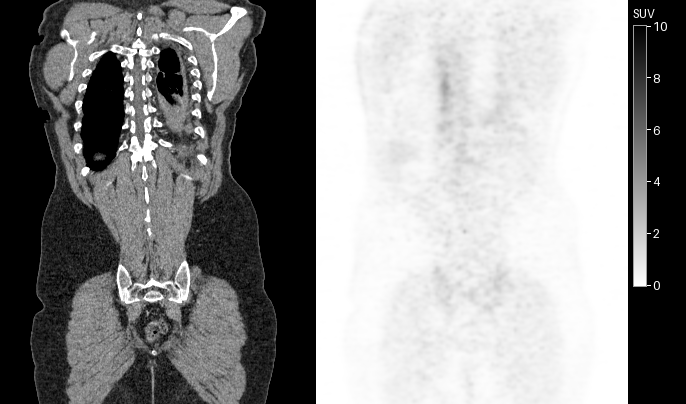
FDG PET/CT, coronal slice; CT on the left, PET in inverted gray scale on the right.
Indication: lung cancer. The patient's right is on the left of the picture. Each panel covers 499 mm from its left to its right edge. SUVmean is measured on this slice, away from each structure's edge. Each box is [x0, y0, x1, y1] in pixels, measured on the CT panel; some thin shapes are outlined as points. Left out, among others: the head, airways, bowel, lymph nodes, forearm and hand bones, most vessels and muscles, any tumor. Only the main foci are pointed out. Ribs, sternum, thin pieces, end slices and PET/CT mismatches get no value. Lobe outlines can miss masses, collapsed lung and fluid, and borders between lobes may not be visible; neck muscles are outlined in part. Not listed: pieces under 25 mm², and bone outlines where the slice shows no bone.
The plane lies in the back part of the trunk.
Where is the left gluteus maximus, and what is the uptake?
At [172, 277, 243, 403]; SUVmean 0.6.
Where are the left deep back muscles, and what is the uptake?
At [149, 150, 190, 279] and [141, 12, 160, 43]; SUVmean 0.7.
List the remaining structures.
Vertebrae (parts of 14 levels): [136, 12, 140, 18] and [136, 27, 140, 34] and [152, 33, 156, 40] and [132, 38, 145, 47] and [121, 47, 135, 56] and [139, 49, 151, 55] and [129, 57, 132, 68] and [141, 59, 145, 69] and [130, 76, 132, 84] and [141, 76, 144, 84] and [130, 91, 132, 100] and [143, 91, 144, 98] and [143, 104, 147, 114] and [130, 106, 133, 114] and [144, 117, 150, 131] and [130, 121, 134, 131] and [129, 134, 156, 159] and [131, 156, 135, 169] and [151, 157, 156, 166] and [141, 166, 146, 179] and [145, 187, 148, 202] and [145, 209, 149, 221] and [147, 228, 150, 234]
Left scapula: outline 233,6 245,9 245,13 213,40 213,49 216,56 215,85 209,98 208,91 213,86 214,70 210,37 201,30 185,30 185,28 199,27 207,32 217,32 229,19; SUVmean 0.7
Right gluteus maximus: [68, 274, 129, 403]; SUVmean 0.6
Left upper lobe: [158, 47, 185, 71]; SUVmean 0.4
Sacrum and coccyx: outline 151,278 157,282 170,280 173,286 179,290 181,301 169,299 171,293 165,287 153,283 135,292 137,300 124,301 127,291 135,282 145,284 and [143, 290, 162, 300] and [152, 350, 156, 354]; SUVmean 1.3
Left lower lobe: [157, 72, 181, 99]
Left ribs: outline 161,33 166,33 169,36 181,37 189,42 191,48 187,45 183,45 180,41 165,38 160,35 and [151, 47, 157, 52] and [188, 56, 196, 64] and [147, 59, 152, 67] and [191, 69, 199, 76] and [146, 72, 150, 81] and [194, 80, 201, 88] and [146, 88, 150, 96] and [192, 93, 199, 101] and [148, 104, 154, 111] and [192, 109, 199, 116] and [152, 119, 160, 126] and [195, 127, 203, 136] and [159, 139, 168, 146] and [199, 155, 205, 163] and [183, 175, 190, 178]
Left ilium: [174, 260, 189, 299]; SUVmean 1.6
Right lower lobe: [81, 51, 123, 169]; SUVmean 0.5
Right ilium: [116, 264, 130, 298]; SUVmean 1.5
Right deep back muscles: [97, 158, 148, 281] and [116, 16, 135, 43]; SUVmean 0.7
Right scapula: outline 63,30 69,31 73,35 75,34 86,42 90,39 93,32 93,38 90,42 82,44 78,41 75,44 76,55 70,78 71,62 75,52 74,47 62,35
Right ribs: [112, 44, 121, 52] and [89, 51, 103, 60] and [121, 59, 126, 65] and [82, 69, 90, 76] and [124, 72, 128, 81] and [79, 84, 85, 91] and [124, 87, 128, 96] and [75, 101, 81, 112] and [126, 103, 129, 113] and [122, 119, 128, 127] and [74, 122, 79, 130] and [119, 141, 126, 149] and [74, 144, 81, 152] and [82, 167, 88, 174]
Left gluteus medius: [196, 267, 203, 274]
A focus of increased uptake lies in the chest, near the midline, next to a right rib and the spine, at [126, 81, 131, 94]; peak SUV 3.6 in this picture. At the edge of a vertebra, degenerative change or muscle can take up FDG; infection, inflammation or a tumor can look the same.